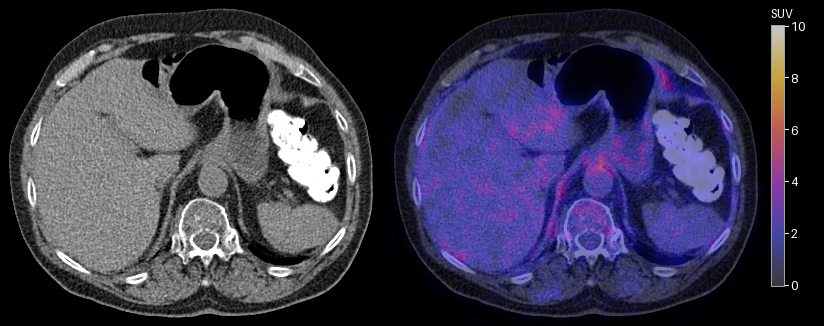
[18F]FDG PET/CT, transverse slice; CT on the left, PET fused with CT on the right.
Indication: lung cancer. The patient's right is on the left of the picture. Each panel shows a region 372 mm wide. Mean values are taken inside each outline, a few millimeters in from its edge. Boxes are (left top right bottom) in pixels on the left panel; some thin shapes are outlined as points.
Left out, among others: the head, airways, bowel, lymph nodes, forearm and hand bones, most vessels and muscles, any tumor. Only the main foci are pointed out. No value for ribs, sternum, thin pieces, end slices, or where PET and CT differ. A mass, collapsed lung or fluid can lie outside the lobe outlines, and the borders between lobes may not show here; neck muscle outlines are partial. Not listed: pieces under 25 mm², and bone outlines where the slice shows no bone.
Abdomen.
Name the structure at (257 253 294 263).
Left lower lobe.
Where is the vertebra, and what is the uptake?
At (178 198 234 266); SUVmean 2.7.
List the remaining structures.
Right ribs: (30 118 42 143) and (27 178 34 204) and (172 236 180 251) and (55 250 88 272) and (126 273 145 283)
Liver: (35 58 196 271); SUVmean 2.1
Stomach: (155 44 271 181); SUVmean 1.0; within 1 cm of its outline or inside it: peak SUV 5.5 in this picture
Inferior vena cava: (152 165 177 186); SUVmean 2.8, above the liver
Spleen: (257 202 337 252); SUVmean 1.9, similar to the liver
Right deep back muscles: (134 261 199 301); SUVmean 1.1
Aorta: (198 165 226 197); SUVmean 2.2 outside the focus, similar to the liver
Portal and splenic vein: (283 188 294 200)
Left ribs: (295 65 319 84) and (335 110 347 129) and (348 153 354 180) and (323 227 345 252) and (231 235 242 252) and (269 267 291 275)
Right adrenal gland: (158 185 162 197)
Left deep back muscles: (214 259 279 297); SUVmean 1.1
A focus of increased uptake lies in the aorta, at (209 166 218 170); peak SUV 5.7 in this picture. There is a focus of increased uptake in the lower chest or upper abdomen, right of the midline (peak SUV 4.3 in this picture), at (174 183 178 196).